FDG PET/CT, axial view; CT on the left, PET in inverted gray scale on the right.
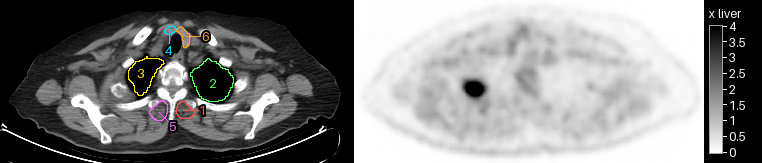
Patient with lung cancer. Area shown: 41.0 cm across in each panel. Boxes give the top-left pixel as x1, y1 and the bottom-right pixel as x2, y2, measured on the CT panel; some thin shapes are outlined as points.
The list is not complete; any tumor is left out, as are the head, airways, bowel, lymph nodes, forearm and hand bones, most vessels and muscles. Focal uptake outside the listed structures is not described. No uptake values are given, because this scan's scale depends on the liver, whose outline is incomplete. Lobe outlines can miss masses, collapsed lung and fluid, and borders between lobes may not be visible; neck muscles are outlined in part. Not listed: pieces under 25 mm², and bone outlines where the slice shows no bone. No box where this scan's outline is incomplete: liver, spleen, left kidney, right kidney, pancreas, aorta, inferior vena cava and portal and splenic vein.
The slice passes through the thoracic inlet.
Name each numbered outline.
1: left deep back muscles
2: left upper lobe
3: right upper lobe
4: right thyroid lobe
5: right deep back muscles
6: left thyroid lobe
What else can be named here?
Left clavicle: x1=202 y1=31 x2=217 y2=46
Right clavicle: x1=133 y1=29 x2=149 y2=45
Left scapula: outline 267,90 275,91 278,100 264,107 253,136 246,137 253,126 253,117 247,113 235,114 248,112 251,103
Right scapula: outline 78,92 86,94 100,105 99,112 103,116 99,124 109,141 101,140 100,132 89,119 87,111 72,104 71,98
Vertebrae (parts of three levels): x1=166 y1=61 x2=183 y2=71 and x1=162 y1=69 x2=182 y2=85 and x1=159 y1=90 x2=166 y2=94 and x1=160 y1=91 x2=184 y2=120 and x1=149 y1=100 x2=157 y2=106 and x1=187 y1=101 x2=195 y2=107
Right ribs: x1=124 y1=60 x2=133 y2=67 and x1=113 y1=84 x2=126 y2=96 and x1=121 y1=99 x2=147 y2=108
Left ribs: x1=219 y1=59 x2=230 y2=67 and x1=234 y1=80 x2=245 y2=91 and outline 193,95 201,101 214,105 233,105 227,109 211,109 196,103 191,97